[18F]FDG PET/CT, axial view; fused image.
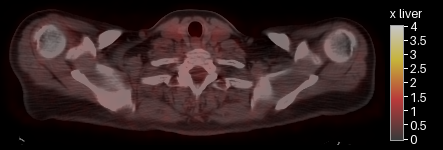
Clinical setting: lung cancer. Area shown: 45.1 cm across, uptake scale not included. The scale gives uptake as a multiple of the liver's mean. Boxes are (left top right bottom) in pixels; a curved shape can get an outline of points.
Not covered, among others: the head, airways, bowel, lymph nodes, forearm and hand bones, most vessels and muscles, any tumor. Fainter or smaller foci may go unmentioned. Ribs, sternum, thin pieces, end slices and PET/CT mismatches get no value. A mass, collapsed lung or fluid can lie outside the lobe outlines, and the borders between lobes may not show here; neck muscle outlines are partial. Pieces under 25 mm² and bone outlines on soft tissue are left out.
Lower neck and top of the chest.
On this slice:
- Left thyroid lobe: (201 22 210 42)
- Right thyroid lobe: (178 21 189 40)
- Left deep back muscles: (201 88 224 111); mean uptake 0.3 times the liver's
- Right deep back muscles: (165 86 190 111); mean uptake 0.3 times the liver's
- Left clavicle: (270 34 289 49)
- Right clavicle: (98 31 119 47)
- Left humerus: (324 29 356 63); mean uptake 0.2 times the liver's
- Right humerus: (34 24 65 58); mean uptake 0.1 times the liver's
- Left scapula: outline 310,75 317,77 314,83 301,90 284,107 276,107 277,101 281,97 and (294 42 321 64) and (254 73 280 99); mean uptake 0.3 times the liver's
- Right scapula: (71 65 131 109) and (66 37 96 59); mean uptake 0.3 times the liver's
- Vertebrae (parts of three levels): (186 48 209 57) and outline 187,59 210,60 216,68 215,77 198,95 187,84 188,78 174,69 and (166 75 187 86) and (213 80 228 90)
- Right ribs: (151 59 172 65) and (143 73 173 83)
- Left ribs: (217 60 243 67) and (223 77 252 87)